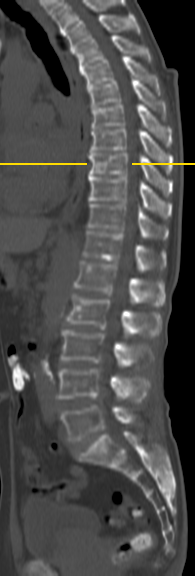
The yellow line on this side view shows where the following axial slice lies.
The slice is at T9.
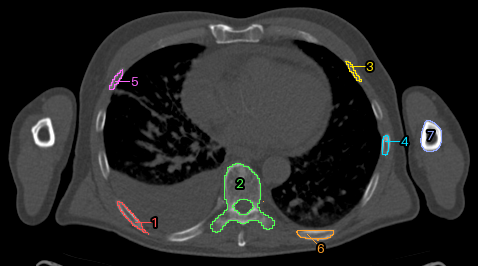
CT, axial slice, bone window.
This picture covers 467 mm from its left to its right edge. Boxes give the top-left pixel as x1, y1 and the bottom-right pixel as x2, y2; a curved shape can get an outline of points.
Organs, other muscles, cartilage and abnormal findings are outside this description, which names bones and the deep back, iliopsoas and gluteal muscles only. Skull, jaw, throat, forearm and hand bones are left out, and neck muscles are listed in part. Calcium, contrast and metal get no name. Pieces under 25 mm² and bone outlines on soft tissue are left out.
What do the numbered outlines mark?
1: right 8th rib
2: T9 vertebra
3: left 5th rib
4: left 7th rib
5: right 5th rib
6: left 9th rib
7: left humerus
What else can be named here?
Part of T8: x1=238 y1=230 x2=245 y2=246
Left 4th rib: x1=307 y1=35 x2=319 y2=43
Left 6th rib: x1=373 y1=101 x2=381 y2=118
Left 8th rib: x1=362 y1=175 x2=378 y2=206
Right 4th rib: x1=159 y1=39 x2=164 y2=48
Right 6th rib: x1=95 y1=112 x2=104 y2=131
Right 7th rib: x1=99 y1=153 x2=108 y2=178
Right 9th rib: x1=169 y1=222 x2=203 y2=240 and x1=214 y1=198 x2=223 y2=211
Sternum: x1=219 y1=26 x2=253 y2=42
Right humerus: x1=31 y1=117 x2=55 y2=148
Left deep back muscles: x1=246 y1=224 x2=288 y2=243
Right deep back muscles: x1=202 y1=224 x2=236 y2=245